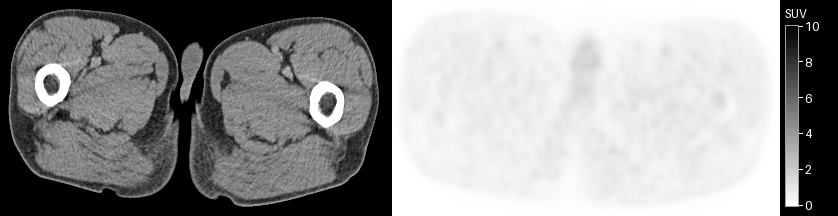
18F-FDG PET/CT, axial view; left: CT; right: PET, darker meaning more uptake.
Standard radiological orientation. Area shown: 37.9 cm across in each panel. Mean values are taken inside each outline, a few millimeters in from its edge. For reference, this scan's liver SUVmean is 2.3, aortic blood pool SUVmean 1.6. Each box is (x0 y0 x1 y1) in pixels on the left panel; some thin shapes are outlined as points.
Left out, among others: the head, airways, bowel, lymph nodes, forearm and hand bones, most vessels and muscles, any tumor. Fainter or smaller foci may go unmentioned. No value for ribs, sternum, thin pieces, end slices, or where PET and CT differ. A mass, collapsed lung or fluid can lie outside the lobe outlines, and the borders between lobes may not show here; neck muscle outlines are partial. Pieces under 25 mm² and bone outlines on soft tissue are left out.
Level of the upper thighs, below the pelvic bones.
Anatomy and uptake:
- Left gluteus maximus: (225 138 334 190); mean SUV 0.6
- Right gluteus maximus: (41 123 141 179); mean SUV 0.5
- Left femur: (310 81 343 126); mean SUV 0.8
- Right femur: (35 63 70 105); mean SUV 0.7